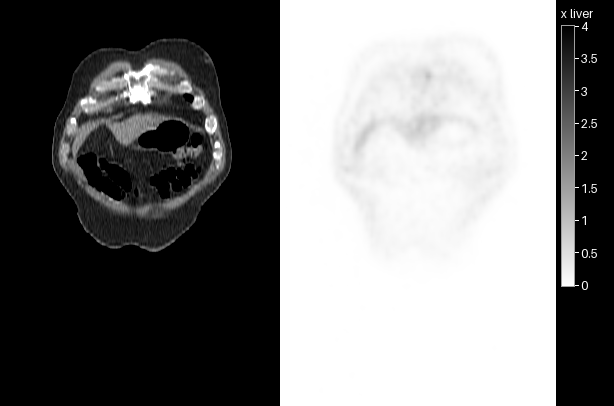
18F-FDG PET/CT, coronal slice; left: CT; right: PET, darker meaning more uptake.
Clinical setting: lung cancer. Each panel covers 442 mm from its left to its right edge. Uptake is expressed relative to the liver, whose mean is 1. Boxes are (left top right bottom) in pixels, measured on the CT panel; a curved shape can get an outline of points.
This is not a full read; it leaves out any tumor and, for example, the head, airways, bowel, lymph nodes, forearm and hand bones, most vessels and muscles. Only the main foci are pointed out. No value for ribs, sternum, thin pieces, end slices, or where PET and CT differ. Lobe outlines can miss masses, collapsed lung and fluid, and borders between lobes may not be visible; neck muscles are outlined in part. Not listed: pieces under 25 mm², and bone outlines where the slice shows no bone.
The plane lies in the front part of the trunk.
| Structure | Location | Uptake |
|---|---|---|
| liver | (108 116 164 146) and outline 86,125 96,125 96,127 90,131 88,136 84,137 83,143 77,147 76,152 73,152 72,147 75,137 80,128 85,128 | - |
| left upper lobe | (185 94 192 99) | - |
| stomach | (136 119 190 149) | mean uptake 0.2 times the liver's |
| sternum | (127 66 148 102) | - |